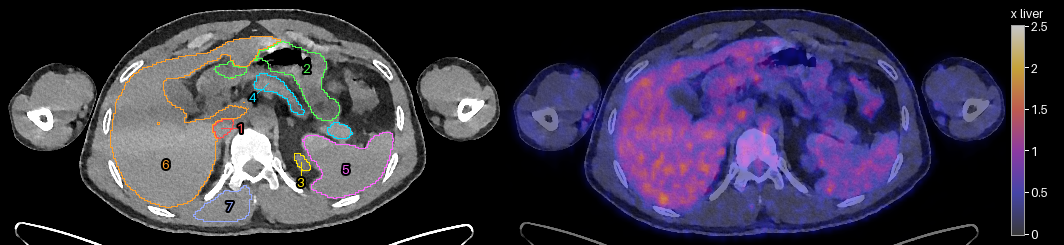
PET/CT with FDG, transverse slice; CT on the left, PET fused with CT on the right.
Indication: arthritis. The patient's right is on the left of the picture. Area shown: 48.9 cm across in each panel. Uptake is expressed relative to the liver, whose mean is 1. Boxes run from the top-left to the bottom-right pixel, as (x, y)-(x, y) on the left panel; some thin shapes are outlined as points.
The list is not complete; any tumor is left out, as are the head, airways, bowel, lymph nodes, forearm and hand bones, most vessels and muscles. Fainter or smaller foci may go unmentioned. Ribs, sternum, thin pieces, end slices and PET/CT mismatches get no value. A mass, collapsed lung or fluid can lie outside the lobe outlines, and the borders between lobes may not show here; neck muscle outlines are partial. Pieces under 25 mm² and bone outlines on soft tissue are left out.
The slice passes through the abdomen.
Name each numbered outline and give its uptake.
1: IVC, about 0.9 x liver
2: stomach with its contents, about 0.5 x liver
3: left kidney
4: pancreas, about 0.5 x liver
5: spleen, about 0.8 x liver
6: liver, mean uptake on this slice 1.0 times the whole liver's mean
7: right paraspinal muscles, about 0.2 x liver
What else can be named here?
Right adrenal: (216, 139)-(220, 158)
Gallbladder: (164, 79)-(192, 109); about 0.3 x liver
Aorta: (251, 110)-(275, 131); about 0.8 x liver
Portal or splenic vein: (207, 99)-(233, 111) and (274, 109)-(297, 122) and (316, 122)-(325, 131)
Left paraspinal muscles: (260, 185)-(322, 219); about 0.2 x liver
Left humerus: (457, 98)-(484, 121); about 0.1 x liver
Right humerus: (27, 109)-(52, 131); about 0.2 x liver
Vertebra: (230, 128)-(278, 189); about 0.9 x liver
Right ribs: (120, 60)-(143, 81) and (103, 108)-(111, 132) and (109, 160)-(122, 187) and (203, 163)-(232, 200) and (149, 207)-(172, 216)
Left ribs: (374, 60)-(391, 78) and (397, 106)-(403, 129) and (384, 153)-(397, 179) and (273, 159)-(303, 192) and (334, 196)-(359, 206)